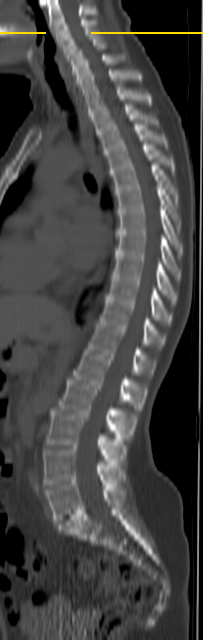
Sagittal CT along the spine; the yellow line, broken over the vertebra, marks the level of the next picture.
Level: C3.
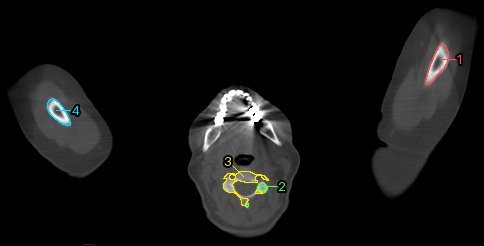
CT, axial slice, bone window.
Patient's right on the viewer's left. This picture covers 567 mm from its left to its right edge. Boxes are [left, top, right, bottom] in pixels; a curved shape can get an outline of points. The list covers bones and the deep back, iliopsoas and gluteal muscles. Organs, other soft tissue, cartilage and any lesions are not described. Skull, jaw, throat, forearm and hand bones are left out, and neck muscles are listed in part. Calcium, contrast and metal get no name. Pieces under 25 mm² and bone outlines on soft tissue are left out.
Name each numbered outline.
1: left humerus
2: C4
3: C3
4: right humerus